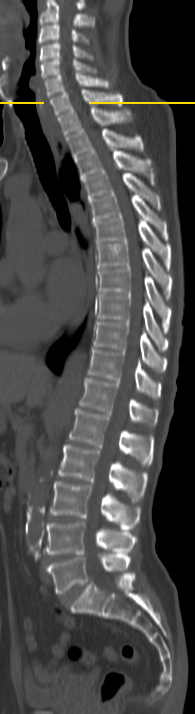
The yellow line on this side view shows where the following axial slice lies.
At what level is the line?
The line runs through the body of C7.
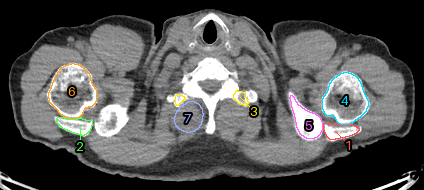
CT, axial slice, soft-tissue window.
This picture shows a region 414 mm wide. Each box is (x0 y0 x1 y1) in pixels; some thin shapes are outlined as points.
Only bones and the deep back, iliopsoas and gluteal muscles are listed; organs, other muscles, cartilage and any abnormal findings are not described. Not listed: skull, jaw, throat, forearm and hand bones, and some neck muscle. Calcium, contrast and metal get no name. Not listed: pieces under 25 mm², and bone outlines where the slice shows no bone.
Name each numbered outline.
1: left scapula
2: right scapula
3: T1 vertebra
4: left humerus
5: left clavicle
6: right humerus
7: right deep back muscles (part)
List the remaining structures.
C7 vertebra: outline 205,59 215,59 236,74 236,78 229,74 226,78 196,81 209,96 217,93 229,80 237,87 232,94 217,100 211,132 206,131 209,111 204,100 184,91 180,82
Left 1st rib: (246 91 256 100)
Right clavicle: (95 104 127 135)
Left deep back muscles (part): (217 101 242 135)